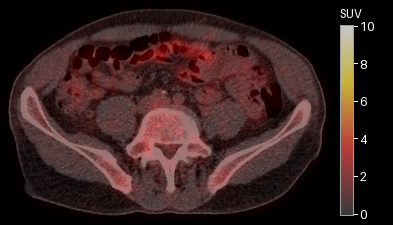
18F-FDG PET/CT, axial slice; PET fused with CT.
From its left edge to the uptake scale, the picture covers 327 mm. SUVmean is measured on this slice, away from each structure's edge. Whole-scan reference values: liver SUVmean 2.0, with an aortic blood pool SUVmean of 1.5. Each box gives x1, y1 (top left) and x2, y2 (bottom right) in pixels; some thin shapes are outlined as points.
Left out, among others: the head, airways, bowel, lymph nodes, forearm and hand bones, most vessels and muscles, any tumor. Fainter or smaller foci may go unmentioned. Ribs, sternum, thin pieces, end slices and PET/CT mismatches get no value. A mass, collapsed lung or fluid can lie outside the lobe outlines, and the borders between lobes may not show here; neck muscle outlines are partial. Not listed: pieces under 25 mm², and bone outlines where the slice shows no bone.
Pelvic level.
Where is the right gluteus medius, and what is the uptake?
Outline 23,124 33,125 43,135 86,159 106,180 74,177 54,168 37,152 25,134; SUVmean 0.6.
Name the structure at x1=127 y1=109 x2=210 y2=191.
Vertebra, SUVmean 2.0.
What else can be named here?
Left deep back muscles: x1=177 y1=170 x2=206 y2=206; SUVmean 0.7
Right deep back muscles: x1=133 y1=169 x2=164 y2=206; SUVmean 0.7
Right ilium: outline 27,85 35,92 42,114 60,135 76,144 106,150 115,159 121,171 130,176 129,192 114,188 89,158 23,117 20,95; SUVmean 1.5
Left ilium: outline 302,99 307,99 310,105 306,124 242,163 226,183 211,194 208,178 220,162 233,153 275,136 290,120; SUVmean 1.6
Left iliacus: x1=233 y1=129 x2=276 y2=151
Right psoas: x1=97 y1=96 x2=135 y2=135; SUVmean 0.8
Right common iliac vein: x1=137 y1=102 x2=143 y2=114
Left psoas: x1=204 y1=102 x2=243 y2=135; SUVmean 0.8
Right iliacus: outline 57,127 68,133 84,133 98,139 103,144 93,146 92,144 73,140 63,135
Left gluteus medius: outline 294,132 300,132 300,140 281,165 246,183 231,180 240,167; SUVmean 0.7